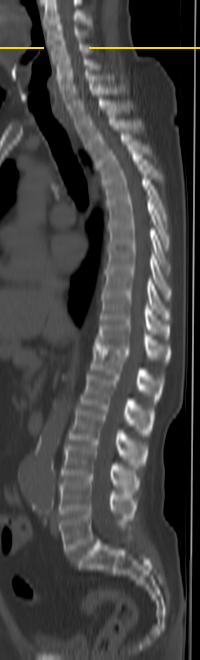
Sagittal CT along the spine; the yellow line, broken over the vertebra, marks the level of the next picture.
The line runs through the body of C4.
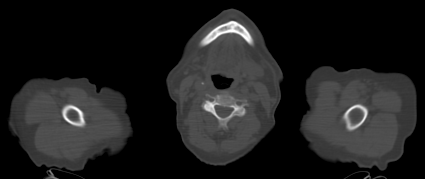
Transverse CT slice, bone window.
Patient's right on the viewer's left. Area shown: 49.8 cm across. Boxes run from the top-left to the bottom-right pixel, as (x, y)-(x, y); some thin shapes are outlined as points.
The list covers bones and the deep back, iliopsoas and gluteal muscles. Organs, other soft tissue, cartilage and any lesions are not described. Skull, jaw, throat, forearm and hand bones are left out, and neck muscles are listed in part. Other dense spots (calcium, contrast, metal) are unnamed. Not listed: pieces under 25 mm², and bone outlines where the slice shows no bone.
| Structure | Location |
|---|---|
| C4 | (201, 95)-(247, 129) |
| left humerus | (343, 103)-(368, 130) |
| right humerus | (62, 105)-(85, 127) |